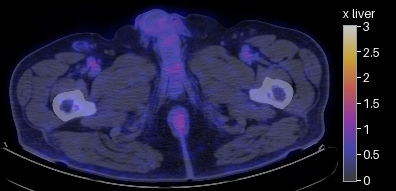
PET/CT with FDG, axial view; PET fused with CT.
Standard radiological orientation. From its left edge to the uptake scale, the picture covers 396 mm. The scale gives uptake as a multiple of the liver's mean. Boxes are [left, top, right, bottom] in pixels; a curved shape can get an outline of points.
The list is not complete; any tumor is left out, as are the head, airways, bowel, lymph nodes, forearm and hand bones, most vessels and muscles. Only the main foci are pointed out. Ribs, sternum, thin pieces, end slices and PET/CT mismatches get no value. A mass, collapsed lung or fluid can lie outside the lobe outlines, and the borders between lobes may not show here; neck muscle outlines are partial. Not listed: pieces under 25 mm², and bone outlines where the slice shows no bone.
Upper thighs.
[{"structure": "left gluteus maximus", "location": "[217, 119, 299, 163]", "uptake": "about 0.2 x liver"}, {"structure": "right gluteus maximus", "location": "[52, 133, 159, 170]", "uptake": "about 0.2 x liver"}, {"structure": "left femur", "location": "[250, 77, 292, 108]", "uptake": "about 0.4 x liver"}, {"structure": "right femur", "location": "[53, 90, 96, 120]", "uptake": "about 0.5 x liver"}]